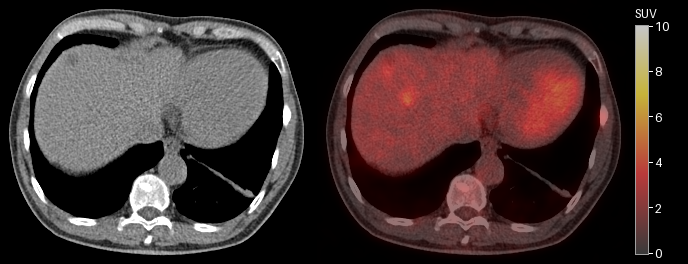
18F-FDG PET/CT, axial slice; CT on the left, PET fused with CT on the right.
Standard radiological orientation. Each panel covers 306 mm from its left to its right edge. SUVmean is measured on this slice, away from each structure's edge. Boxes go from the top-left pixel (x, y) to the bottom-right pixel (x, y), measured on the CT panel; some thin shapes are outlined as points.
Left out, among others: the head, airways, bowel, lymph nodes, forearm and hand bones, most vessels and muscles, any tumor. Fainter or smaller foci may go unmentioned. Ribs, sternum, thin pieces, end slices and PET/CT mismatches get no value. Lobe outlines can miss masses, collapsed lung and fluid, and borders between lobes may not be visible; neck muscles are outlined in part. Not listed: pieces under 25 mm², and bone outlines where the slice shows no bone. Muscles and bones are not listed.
Lower chest and upper abdomen.
[{"structure": "liver", "location": "(33, 45) to (184, 171)", "uptake": "SUVmean about 2.1"}, {"structure": "left lower lobe", "location": "(173, 126) to (278, 222) and (281, 92) to (283, 110)", "uptake": "SUVmean about 0.3"}, {"structure": "right lower lobe", "location": "outline (30, 117) (37, 159) (74, 179) (98, 174) (138, 146) (161, 142) (163, 154) (154, 165) (135, 175) (120, 207) (95, 218) (73, 215) (54, 204) (36, 178) (28, 133) and (31, 51) to (58, 110)", "uptake": "SUVmean about 0.4"}, {"structure": "right middle lobe", "location": "(53, 35) to (115, 51)"}, {"structure": "left upper lobe", "location": "(252, 65) to (281, 134)", "uptake": "SUVmean about 0.4"}, {"structure": "myocardium", "location": "(187, 57) to (267, 144)", "uptake": "SUVmean about 2.4"}, {"structure": "left ventricle", "location": "(215, 65) to (258, 121)", "uptake": "SUVmean about 3.7"}, {"structure": "right ventricle", "location": "(182, 51) to (238, 102)", "uptake": "SUVmean about 1.4"}, {"structure": "aorta", "location": "(158, 154) to (186, 184)", "uptake": "SUVmean about 1.4"}, {"structure": "inferior vena cava", "location": "(135, 123) to (163, 142)", "uptake": "SUVmean about 1.5"}]